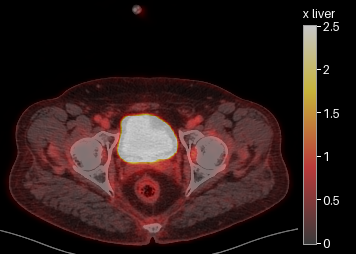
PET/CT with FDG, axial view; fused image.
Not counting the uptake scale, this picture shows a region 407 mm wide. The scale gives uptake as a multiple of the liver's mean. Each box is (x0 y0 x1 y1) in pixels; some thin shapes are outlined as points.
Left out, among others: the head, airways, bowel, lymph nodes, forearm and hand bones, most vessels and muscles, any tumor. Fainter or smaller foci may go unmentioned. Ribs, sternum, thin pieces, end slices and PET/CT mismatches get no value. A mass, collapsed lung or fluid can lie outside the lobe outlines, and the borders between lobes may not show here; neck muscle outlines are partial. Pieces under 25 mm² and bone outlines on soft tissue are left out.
Pelvis.
Anatomy and uptake:
Bladder: (123 116 171 155); peak above the display maximum of 2.5 x liver
Left external iliac or femoral artery: (195 115 203 122)
Right external iliac or femoral artery: (94 115 101 122)
Left external iliac or femoral vein: (186 119 195 128)
Right external iliac or femoral vein: (101 118 110 128)
Left gluteus maximus: (176 170 269 226); about 0.2 x liver
Right gluteus maximus: (31 170 129 230); about 0.2 x liver
Left gluteus medius: (239 164 251 174)
Right gluteus medius: (27 124 53 169); about 0.3 x liver
Left gluteus minimus: (231 130 242 168)
Right gluteus minimus: (51 146 68 168)
Left iliopsoas muscle: (204 112 226 132); about 0.3 x liver
Right iliopsoas muscle: (75 115 92 131); about 0.2 x liver
Left pelvic bone around the acetabulum: outline 194,129 203,135 194,149 198,160 205,166 215,166 221,163 224,164 224,168 198,184 186,195 191,181 191,164 179,132; about 0.2 x liver
Right pelvic bone around the acetabulum: (75 132 118 194); about 0.3 x liver
Coccyx or lowest sacrum: (143 224 161 231)
Left femur: (195 135 227 169); about 0.2 x liver
Right femur: (70 137 102 170); about 0.2 x liver